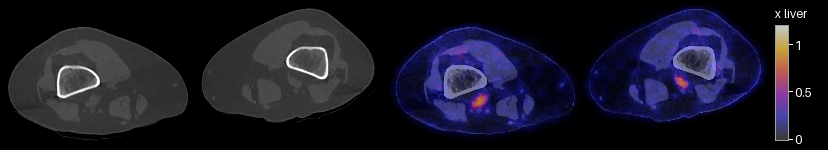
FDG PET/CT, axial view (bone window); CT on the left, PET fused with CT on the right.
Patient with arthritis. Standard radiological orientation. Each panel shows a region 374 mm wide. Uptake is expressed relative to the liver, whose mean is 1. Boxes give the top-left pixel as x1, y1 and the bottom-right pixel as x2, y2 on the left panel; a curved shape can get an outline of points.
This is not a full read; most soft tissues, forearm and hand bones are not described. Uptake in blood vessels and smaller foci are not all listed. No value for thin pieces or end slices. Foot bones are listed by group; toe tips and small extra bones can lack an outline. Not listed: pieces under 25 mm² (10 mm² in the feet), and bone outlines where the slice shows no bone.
The slice passes through the thighs.
The left femur is at x1=286 y1=46 x2=329 y2=78, mean uptake 0.1 times the liver's. Right femur, x1=55 y1=64 x2=100 y2=97, mean uptake 0.1 times the liver's.